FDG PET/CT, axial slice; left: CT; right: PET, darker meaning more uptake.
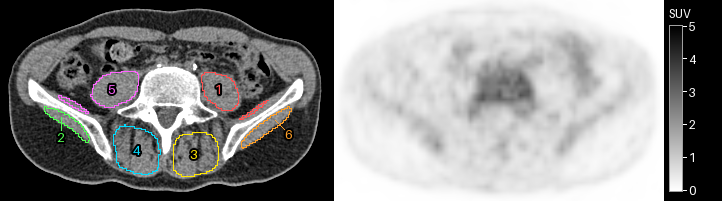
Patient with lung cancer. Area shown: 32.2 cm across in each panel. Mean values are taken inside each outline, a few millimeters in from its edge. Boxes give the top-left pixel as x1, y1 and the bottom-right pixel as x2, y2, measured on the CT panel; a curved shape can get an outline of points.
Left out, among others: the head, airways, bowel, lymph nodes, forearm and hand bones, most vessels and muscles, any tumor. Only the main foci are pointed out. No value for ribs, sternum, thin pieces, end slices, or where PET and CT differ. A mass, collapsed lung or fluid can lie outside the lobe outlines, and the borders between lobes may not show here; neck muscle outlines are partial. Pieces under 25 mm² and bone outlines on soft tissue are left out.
Level of the iliac crests.
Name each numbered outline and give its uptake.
1: left iliopsoas, SUVmean 0.6
2: right gluteus medius, SUVmean 0.8
3: left deep back muscles, SUVmean 0.7
4: right deep back muscles, SUVmean 0.7
5: right psoas and iliacus, SUVmean 0.8
6: left gluteus medius, SUVmean 0.5
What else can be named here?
Left common iliac artery: x1=186 y1=61 x2=197 y2=70
Right common iliac artery: x1=155 y1=57 x2=166 y2=67
Left ilium: outline 298,78 303,83 300,97 256,123 238,141 234,153 224,160 222,148 230,129 268,109; SUVmean 1.3
Right ilium: outline 29,78 56,100 94,118 108,140 111,159 96,151 92,137 78,120 58,108 32,99; SUVmean 1.3
Vertebra: outline 162,68 183,69 194,75 198,83 198,99 215,112 215,116 201,122 193,120 189,123 182,117 180,125 171,132 165,153 161,134 149,120 118,113 119,109 138,99 146,75; SUVmean 2.5